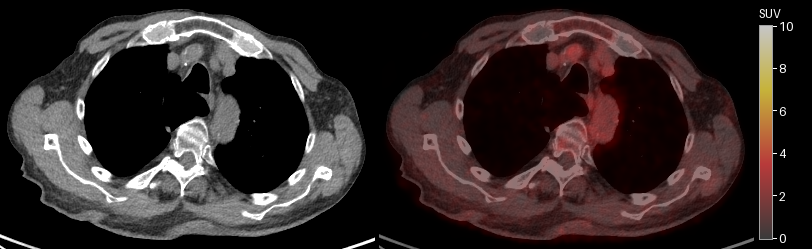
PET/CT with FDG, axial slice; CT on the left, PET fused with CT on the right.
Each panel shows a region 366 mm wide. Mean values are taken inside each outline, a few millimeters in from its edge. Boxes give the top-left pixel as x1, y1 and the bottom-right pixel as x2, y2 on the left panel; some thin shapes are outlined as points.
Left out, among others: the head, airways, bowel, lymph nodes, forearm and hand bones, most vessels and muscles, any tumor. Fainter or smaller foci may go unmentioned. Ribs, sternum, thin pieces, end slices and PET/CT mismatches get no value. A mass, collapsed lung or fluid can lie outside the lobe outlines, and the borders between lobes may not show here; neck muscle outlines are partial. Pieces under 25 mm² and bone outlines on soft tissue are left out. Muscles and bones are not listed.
Thoracic level.
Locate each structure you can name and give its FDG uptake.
| Structure | Location | Uptake |
|---|---|---|
| left lower lobe | x1=235 y1=185 x2=249 y2=192 | - |
| left upper lobe | x1=215 y1=58 x2=308 y2=192 | SUVmean 0.4 |
| right upper lobe | x1=86 y1=45 x2=208 y2=173 | SUVmean 0.4 |
| aorta | x1=213 y1=102 x2=237 y2=141 | - |